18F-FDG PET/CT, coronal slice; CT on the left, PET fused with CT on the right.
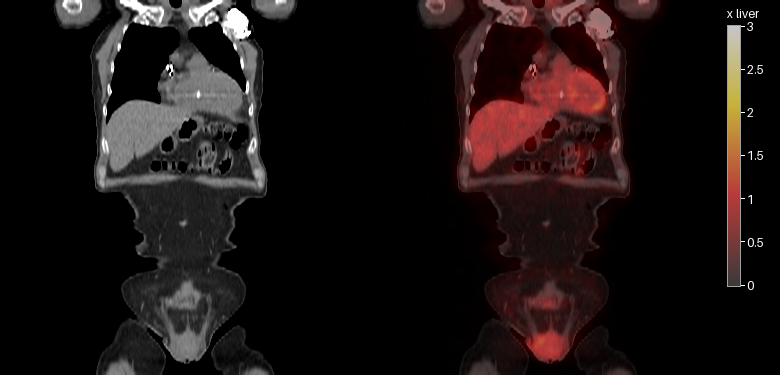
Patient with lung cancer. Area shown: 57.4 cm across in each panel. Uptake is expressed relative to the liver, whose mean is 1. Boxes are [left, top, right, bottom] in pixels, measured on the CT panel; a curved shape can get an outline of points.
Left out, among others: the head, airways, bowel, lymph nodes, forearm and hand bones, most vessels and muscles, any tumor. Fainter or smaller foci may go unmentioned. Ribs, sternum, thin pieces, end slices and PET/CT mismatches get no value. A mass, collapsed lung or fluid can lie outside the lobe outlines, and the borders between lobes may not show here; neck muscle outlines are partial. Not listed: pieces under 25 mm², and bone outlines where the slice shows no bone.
The plane lies in the front part of the trunk.
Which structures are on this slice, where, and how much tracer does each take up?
On this slice:
Liver: [107, 100, 191, 171]; mean uptake on this slice 0.9 times the whole liver's mean
Right middle lobe: [107, 66, 161, 118]; mean uptake 0.2 times the liver's
Left upper lobe: [189, 22, 244, 90]; mean uptake 0.2 times the liver's
Right upper lobe: [115, 25, 177, 71]; mean uptake 0.2 times the liver's
Stomach: [159, 116, 203, 155]; mean uptake 0.5 times the liver's
Left thyroid lobe: [182, 0, 188, 8]
Right thyroid lobe: [162, 0, 169, 8]
Myocardium: outline 208,72 226,72 234,81 237,81 242,102 240,108 234,112 234,115 224,115 223,111 215,111 214,108 208,108 203,102 199,87 204,75 207,75; mean uptake 1.0 times the liver's
Right atrium: [159, 69, 173, 90]
Left ventricle: [209, 78, 236, 108]; mean uptake 0.9 times the liver's
Right ventricle: [169, 59, 210, 108]; mean uptake 0.8 times the liver's
Aorta: [171, 53, 177, 58]
Pulmonary artery: [193, 56, 201, 58]
Left clavicle: outline 215,0 223,0 223,2 212,5 196,24 195,21 192,21 189,15 190,9 199,9 200,6 208,6 209,3 214,3
Right clavicle: outline 121,0 135,0 139,6 147,6 148,9 158,9 161,6 163,15 160,24 156,24 152,18 144,15 143,11 131,8 130,5 123,5
Left humerus: [277, 0, 284, 2]
Right humerus: [63, 0, 81, 15]
Right ribs: [135, 16, 140, 21] and [124, 25, 126, 33] and [118, 44, 120, 49] and [111, 62, 114, 71] and [108, 84, 110, 96] and [103, 106, 106, 115] and [103, 137, 108, 152]
Left ribs: [222, 28, 226, 33] and [233, 44, 236, 49] and [240, 59, 243, 68] and [245, 81, 248, 93] and [249, 106, 252, 115] and [249, 137, 255, 149]